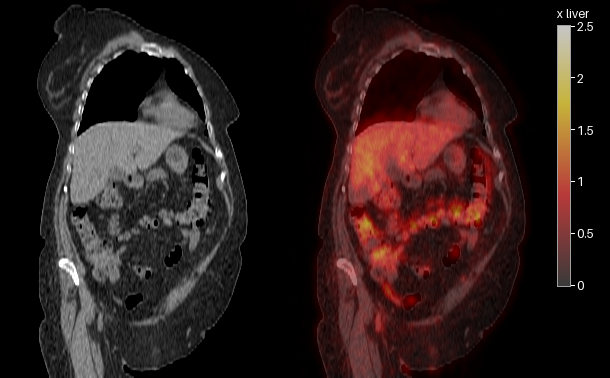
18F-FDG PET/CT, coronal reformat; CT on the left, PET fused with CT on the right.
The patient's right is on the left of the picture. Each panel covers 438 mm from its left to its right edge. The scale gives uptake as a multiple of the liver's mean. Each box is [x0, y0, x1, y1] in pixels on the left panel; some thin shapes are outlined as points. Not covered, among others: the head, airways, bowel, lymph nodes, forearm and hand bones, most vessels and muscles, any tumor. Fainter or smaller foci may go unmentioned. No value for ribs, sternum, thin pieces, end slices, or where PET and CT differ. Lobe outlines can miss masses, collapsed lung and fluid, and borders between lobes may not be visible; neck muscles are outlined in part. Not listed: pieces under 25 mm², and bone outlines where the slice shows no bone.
The plane lies in the front part of the trunk.
Gallbladder, [109, 166, 123, 180], about 0.4 x liver. Liver [70, 122, 181, 205]: here 0.9 times the whole liver's mean. Lower lobe of the right lung at [78, 125, 88, 133]. The middle lobe of the right lung is at [82, 81, 144, 124], about 0.3 x liver. Upper lobe of the left lung outline 163,59 175,59 178,65 181,66 183,74 192,81 202,103 203,118 199,115 198,108 194,108 191,102 183,99 175,90 172,90 166,77 166,66 163,65: about 0.1 x liver. Upper lobe of the right lung, [96, 53, 162, 90], about 0.2 x liver. Pancreas [147, 169, 166, 180]: about 0.3 x liver. Stomach with its contents, [166, 144, 188, 174] and [133, 178, 143, 186], about 0.6 x liver. The heart muscle is at [188, 112, 192, 124]. Right atrium: [140, 103, 143, 105]. Right ventricle, [147, 91, 189, 130], about 0.6 x liver. Right femoral artery: [98, 316, 102, 330]. Right gluteus minimus: [66, 275, 72, 286]. Right iliopsoas muscle [80, 284, 94, 324]: about 0.4 x liver. Right iliac bone [59, 259, 78, 283]: about 0.5 x liver. Sternum: [141, 44, 161, 55]. Right ribs: [114, 53, 120, 58] and [98, 66, 102, 71] and [88, 78, 91, 86] and [82, 91, 86, 99] and [78, 106, 83, 115] and [75, 122, 78, 130] and [70, 144, 73, 152] and [67, 166, 69, 171] and [64, 187, 66, 193]. Left ribs: [186, 69, 189, 74] and [207, 125, 211, 133] and [215, 147, 221, 155].